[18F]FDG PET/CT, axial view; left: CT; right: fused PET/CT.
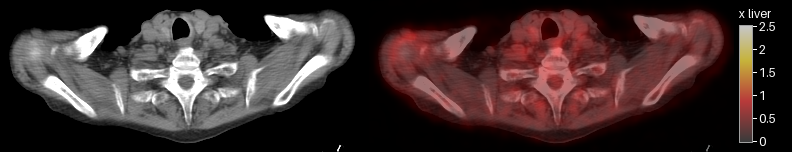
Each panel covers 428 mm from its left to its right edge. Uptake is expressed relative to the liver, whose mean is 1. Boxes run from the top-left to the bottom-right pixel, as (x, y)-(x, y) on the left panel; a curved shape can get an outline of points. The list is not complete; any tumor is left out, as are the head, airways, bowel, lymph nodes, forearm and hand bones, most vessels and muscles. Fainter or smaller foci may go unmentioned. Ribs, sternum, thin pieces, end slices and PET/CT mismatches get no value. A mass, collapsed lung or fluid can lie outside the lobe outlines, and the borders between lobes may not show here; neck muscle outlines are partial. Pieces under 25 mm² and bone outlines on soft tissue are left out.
Level of the thoracic inlet.
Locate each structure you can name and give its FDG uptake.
Left thyroid lobe at (195, 21)-(204, 33). The right thyroid lobe is at (161, 25)-(170, 41). Left deep back muscles, (193, 96)-(214, 122), mean uptake 0.5 times the liver's. The right deep back muscles are at (157, 96)-(180, 123), mean uptake 0.6 times the liver's. Left clavicle, (267, 17)-(317, 39), mean uptake 0.3 times the liver's. The right clavicle is at (63, 29)-(105, 59) and (50, 46)-(58, 54). Left scapula, outline (316, 55) (326, 56) (327, 61) (303, 79) (286, 101) (276, 103) (280, 93) and (316, 19)-(338, 47) and (247, 81)-(253, 97), mean uptake 0.3 times the liver's. The right scapula is at outline (50, 75) (58, 78) (92, 111) (79, 109) (61, 94) (44, 85) (44, 80) and (29, 40)-(49, 69) and (114, 89)-(122, 108), mean uptake 0.4 times the liver's. The vertebrae (parts of three levels) are at (173, 49)-(199, 67) and outline (173, 68) (180, 71) (198, 69) (203, 77) (212, 81) (195, 95) (188, 121) (178, 98) (161, 85) (171, 75) and (205, 91)-(218, 102) and (153, 92)-(167, 103), mean uptake 0.6 times the liver's. The right ribs are at (132, 70)-(165, 80) and (136, 92)-(154, 101). The left ribs are at (206, 63)-(236, 75) and (220, 89)-(235, 96).